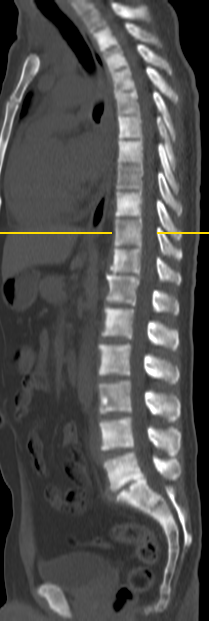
The yellow line on this side view shows where the following axial slice lies.
Level: T10.
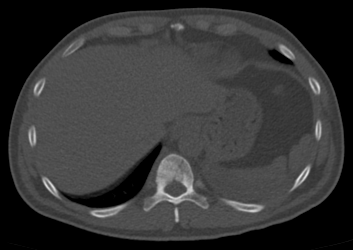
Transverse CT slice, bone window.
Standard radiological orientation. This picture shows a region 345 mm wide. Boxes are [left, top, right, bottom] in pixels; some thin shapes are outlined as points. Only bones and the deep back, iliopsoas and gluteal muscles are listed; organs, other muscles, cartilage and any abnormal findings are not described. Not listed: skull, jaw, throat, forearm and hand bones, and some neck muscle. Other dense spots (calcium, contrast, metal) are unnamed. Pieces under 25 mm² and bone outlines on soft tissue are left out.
Structures:
- Part of T9: [174, 208, 178, 221]
- T10 vertebra: [144, 154, 209, 210]
- Left 6th rib: [278, 43, 294, 59]
- Left 7th rib: [309, 77, 318, 93]
- Left 8th rib: [316, 119, 320, 139]
- Left 9th rib: [290, 165, 309, 190]
- Left 10th rib: [222, 199, 263, 211] and [196, 182, 202, 187]
- Right 6th rib: [64, 39, 83, 54]
- Right 7th rib: [35, 77, 44, 94]
- Right 8th rib: [29, 125, 35, 145]
- Right 9th rib: [41, 176, 60, 198]
- Right 10th rib: [89, 205, 126, 216]
- Left deep back muscles: [181, 203, 234, 225]
- Right deep back muscles: [121, 203, 172, 227]